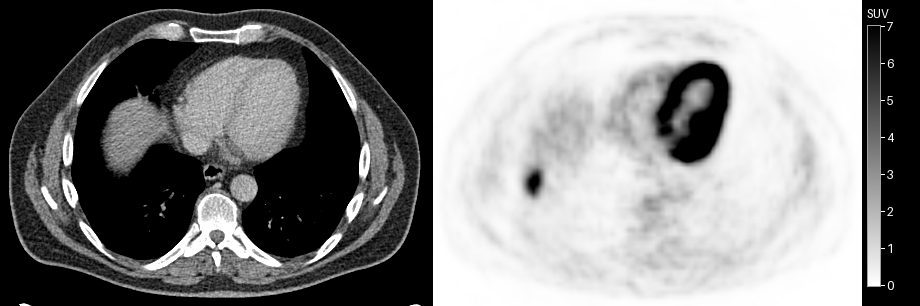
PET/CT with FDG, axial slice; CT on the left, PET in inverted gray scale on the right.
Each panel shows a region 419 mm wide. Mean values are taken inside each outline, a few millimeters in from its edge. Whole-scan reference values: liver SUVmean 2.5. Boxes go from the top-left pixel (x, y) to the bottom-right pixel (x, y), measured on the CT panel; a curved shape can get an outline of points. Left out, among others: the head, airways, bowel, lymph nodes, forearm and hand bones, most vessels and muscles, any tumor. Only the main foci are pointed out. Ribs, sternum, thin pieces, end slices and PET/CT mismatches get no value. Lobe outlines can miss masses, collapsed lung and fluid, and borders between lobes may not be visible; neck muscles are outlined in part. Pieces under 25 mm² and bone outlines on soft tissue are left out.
Lower chest and upper abdomen.
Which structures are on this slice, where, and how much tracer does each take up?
| Structure | Location | Uptake |
|---|---|---|
| liver | (111, 101) to (165, 159) | - |
| left lower lobe | (242, 115) to (358, 257) | SUVmean 0.5, well below the liver |
| right lower lobe | (72, 121) to (204, 259) | SUVmean 0.5, well below the liver |
| right middle lobe | (79, 39) to (196, 123) | SUVmean 0.3, well below the liver |
| left upper lobe | (303, 49) to (350, 129) | SUVmean 0.3, well below the liver |
| myocardium | outline (268, 59) (282, 59) (295, 69) (301, 99) (295, 125) (284, 145) (272, 154) (253, 157) (246, 150) (270, 143) (285, 123) (293, 97) (293, 81) (289, 73) (281, 66) (265, 69) (253, 86) (247, 106) (233, 124) (232, 134) (226, 134) (223, 120) (246, 76) | above SUV 7, the top of the scale |
| left atrium | (231, 141) to (244, 151) | - |
| right atrium | (171, 98) to (221, 151) | SUVmean 2.0, below the liver |
| left ventricle | (231, 67) to (292, 149) | SUVmean 6.9, well above the liver |
| right ventricle | (186, 55) to (267, 122) | SUVmean 2.4, similar to the liver |
| aorta | (229, 175) to (258, 202) | SUVmean 1.4, below the liver |
| inferior vena cava | (182, 138) to (208, 154) | - |
| left deep back muscles | (222, 252) to (264, 277) | SUVmean 1.1 |
| right deep back muscles | (171, 252) to (212, 276) | SUVmean 0.8 |
| left scapula | (375, 191) to (384, 203) | - |
| right scapula | (42, 188) to (55, 208) | - |
| sternum | (190, 28) to (238, 42) | - |
| vertebrae (parts of two levels) | (184, 194) to (248, 257) and (212, 252) to (219, 265) | SUVmean 1.8 |
| right ribs | (77, 64) to (104, 103) and (63, 135) to (71, 165) and (63, 180) to (78, 208) and (80, 223) to (113, 259) and outline (194, 224) (197, 225) (198, 231) (175, 259) (154, 269) (146, 266) (172, 250) (189, 233) | - |
| left ribs | (333, 69) to (356, 111) and (359, 146) to (369, 179) and (346, 193) to (361, 222) and outline (237, 227) (251, 243) (275, 260) (278, 265) (262, 262) (251, 255) (235, 235) and (306, 235) to (339, 263) | - |
A focus of increased uptake lies in the right lung field, in or next to the right lower lobe, at (93, 169) to (108, 195); peak above SUV 7, the top of the scale.